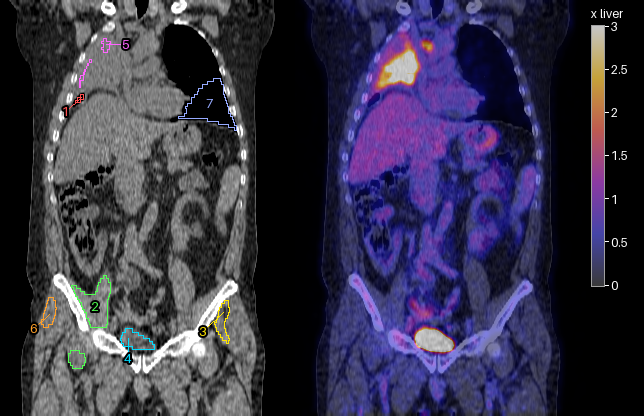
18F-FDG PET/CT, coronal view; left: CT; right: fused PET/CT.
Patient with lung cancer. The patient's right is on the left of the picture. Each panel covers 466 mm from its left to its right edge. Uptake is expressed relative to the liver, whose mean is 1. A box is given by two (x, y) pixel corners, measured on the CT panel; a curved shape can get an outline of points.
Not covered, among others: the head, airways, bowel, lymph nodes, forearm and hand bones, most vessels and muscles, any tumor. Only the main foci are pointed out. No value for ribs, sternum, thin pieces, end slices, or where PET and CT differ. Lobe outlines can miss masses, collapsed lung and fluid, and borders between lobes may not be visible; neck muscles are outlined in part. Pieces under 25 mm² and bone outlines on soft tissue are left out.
The plane lies in the middle of the trunk.
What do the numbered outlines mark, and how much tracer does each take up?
1: lower lobe of the right lung
2: right iliopsoas muscle, about 0.4 x liver
3: left gluteus minimus, about 0.3 x liver
4: bladder, peak above the display maximum of 3 x liver
5: middle lobe of the right lung
6: right gluteus medius, about 0.3 x liver
7: lower lobe of the left lung, about 0.2 x liver
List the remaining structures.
Left kidney: (195, 225)-(198, 227)
Liver: (54, 94)-(180, 184); mean uptake on this slice 1.0 times the whole liver's mean
Upper lobe of the left lung: (163, 25)-(220, 96); about 0.2 x liver
Pancreas: (123, 169)-(143, 199) and (167, 156)-(193, 174); about 0.7 x liver
Spleen: (218, 166)-(239, 212); about 0.7 x liver
Stomach with its contents: (163, 122)-(201, 155); about 0.9 x liver
Left lobe of the thyroid: (147, 0)-(157, 15); about 0.6 x liver
Right lobe of the thyroid: (124, 0)-(135, 15); about 0.6 x liver
Heart muscle: outline (167, 84) (173, 84) (174, 88) (179, 88) (182, 91) (185, 97) (184, 108) (179, 115) (174, 115) (173, 118) (159, 118) (155, 113) (170, 113) (171, 109) (174, 109) (177, 105) (175, 94) (171, 93) (170, 90) (166, 90)
Left atrium: (136, 81)-(164, 108); about 0.8 x liver
Right atrium: (123, 91)-(146, 112); about 0.8 x liver
Left ventricle: (158, 91)-(176, 112); about 0.7 x liver
Aorta: (134, 34)-(159, 58) and (139, 200)-(157, 237); about 0.8 x liver
Left iliac artery: (150, 269)-(161, 274)
Left external iliac artery: (171, 319)-(175, 324)
Right iliac artery: (119, 256)-(127, 271)
Right external iliac artery: (111, 316)-(116, 318)
Left iliac vein: (132, 250)-(150, 271)
Left external iliac or femoral vein: (169, 322)-(175, 334)
Right common iliac vein: (125, 247)-(132, 259)
Right external iliac or femoral vein: (110, 319)-(117, 331)
IVC: (126, 222)-(136, 243)
Portal or splenic vein: (114, 153)-(142, 168) and (168, 166)-(171, 171)
Pulmonary artery: (133, 59)-(159, 77); about 0.7 x liver
Left gluteus medius: (228, 297)-(248, 337); about 0.3 x liver
Right gluteus minimus: (56, 288)-(69, 324); about 0.4 x liver
Left iliopsoas muscle: (170, 263)-(220, 331) and (201, 350)-(217, 377); about 0.3 x liver
Left iliac bone, acetabulum and pubis: outline (226, 282) (234, 282) (236, 290) (234, 293) (229, 293) (228, 296) (224, 297) (217, 312) (210, 319) (204, 334) (194, 335) (187, 352) (177, 352) (176, 356) (172, 356) (171, 352) (166, 352) (165, 356) (161, 356) (149, 371) (143, 371) (143, 357) (151, 357) (152, 353) (156, 353) (161, 347) (165, 347) (168, 341) (171, 341) (172, 338) (178, 338) (183, 332) (196, 331) (202, 316) (207, 312); about 0.6 x liver
Right acetabulum and pubis: outline (99, 328) (101, 332) (110, 335) (111, 338) (116, 338) (128, 353) (132, 353) (133, 357) (140, 357) (138, 371) (134, 371) (133, 366) (127, 362) (124, 356) (121, 356) (120, 352) (108, 352) (107, 349) (99, 349) (98, 346) (95, 346) (93, 335) (99, 331); about 0.7 x liver
Right iliac bone: outline (59, 272) (65, 278) (79, 303) (87, 325) (86, 331) (82, 331) (82, 328) (79, 327) (75, 313) (71, 309) (64, 291) (54, 284) (54, 275) (58, 275); about 0.9 x liver
Left clavicle: (172, 0)-(185, 12)
Right clavicle: (102, 3)-(114, 15)
Left femur: (191, 341)-(204, 356)
Right ribs: (103, 22)-(113, 30) and (92, 34)-(96, 43) and (79, 53)-(84, 62) and (72, 75)-(76, 83) and (67, 94)-(71, 102) and (59, 113)-(64, 121) and (54, 131)-(57, 140) and (48, 153)-(52, 162) and (48, 172)-(52, 180)
Left ribs: (174, 19)-(186, 24) and (199, 31)-(204, 37) and (213, 50)-(217, 55) and (220, 69)-(224, 74) and (224, 88)-(228, 96) and (229, 106)-(234, 115) and (237, 125)-(242, 137) and (242, 150)-(245, 159) and (241, 175)-(245, 184) and (236, 200)-(241, 209)
An area of increased uptake lies in the chest, right of the midline, next to the middle lobe of the right lung, covering (79, 41)-(125, 90); peak above the display maximum of 3 x liver. Focal uptake in the chest, right of the midline, next to the aorta, at (126, 41)-(136, 49): up to 2.6 x liver. A focus of increased uptake lies in the chest, right of the midline, next to the middle lobe of the right lung and a right rib, at (106, 34)-(109, 37); up to 1.4 x liver.